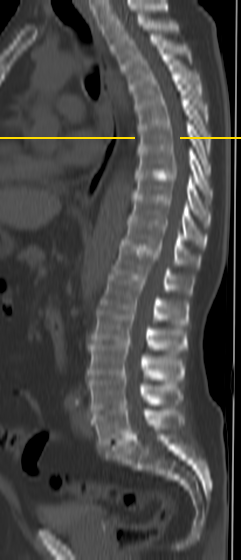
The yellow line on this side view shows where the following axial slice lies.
Level: T7.
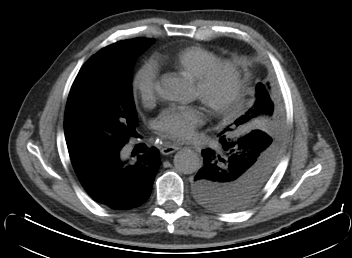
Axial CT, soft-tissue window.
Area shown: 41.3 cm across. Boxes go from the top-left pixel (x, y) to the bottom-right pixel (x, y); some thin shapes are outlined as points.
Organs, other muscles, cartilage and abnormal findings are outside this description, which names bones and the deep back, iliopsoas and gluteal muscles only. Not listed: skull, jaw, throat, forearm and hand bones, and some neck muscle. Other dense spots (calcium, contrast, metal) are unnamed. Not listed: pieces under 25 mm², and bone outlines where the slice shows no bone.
| Structure | Location |
|---|---|
| part of T6 | (168, 225) to (172, 231) |
| T7 vertebra | (156, 172) to (182, 204) and (153, 209) to (188, 223) |
| left 5th rib | outline (271, 56) (278, 63) (289, 91) (292, 113) (290, 121) (287, 118) (285, 101) |
| left 6th rib | outline (281, 163) (286, 163) (284, 171) (275, 187) (264, 198) (264, 188) |
| left 7th rib | (219, 212) to (249, 221) |
| right 4th rib | (100, 37) to (112, 46) |
| right 5th rib | (63, 60) to (81, 96) |
| right 6th rib | (57, 134) to (69, 168) |
| right 7th rib | outline (81, 192) (108, 215) (99, 215) (91, 211) (78, 196) |
| sternum | (164, 24) to (195, 36) |
| left scapula | (281, 165) to (320, 196) |
| right scapula | (28, 143) to (58, 177) |
| left deep back muscles | (176, 218) to (210, 233) |
| right deep back muscles | (128, 217) to (165, 230) |